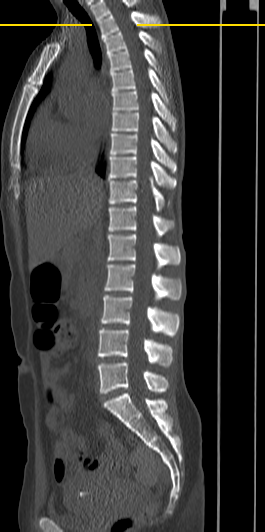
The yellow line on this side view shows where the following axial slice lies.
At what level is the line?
The line runs through the body of T3.
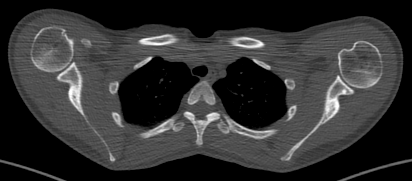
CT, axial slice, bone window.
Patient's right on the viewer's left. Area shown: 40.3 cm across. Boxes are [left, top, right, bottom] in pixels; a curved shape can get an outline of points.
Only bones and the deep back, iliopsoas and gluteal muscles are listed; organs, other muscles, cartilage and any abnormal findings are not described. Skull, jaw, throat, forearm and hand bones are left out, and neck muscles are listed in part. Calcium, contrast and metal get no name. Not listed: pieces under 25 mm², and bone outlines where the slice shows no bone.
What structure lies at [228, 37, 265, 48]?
Left clavicle.
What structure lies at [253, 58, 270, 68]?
Left 1st rib.
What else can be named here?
Right 2nd rib: [109, 81, 118, 93]
Right 3rd rib: [112, 112, 122, 127]
Left humerus: [337, 40, 382, 88]
Left scapula: outline 337,74 353,88 353,93 341,96 337,114 319,127 288,160 283,160 290,147 319,120 324,91
T3 vertebra: [188, 81, 215, 103] and [185, 115, 216, 143]
Right 4th rib: [139, 116, 177, 138]
Right clavicle: [138, 34, 179, 46]
Left deep back muscles: [205, 126, 232, 145]
Part of T4: [217, 120, 228, 133] and [173, 121, 184, 131] and [206, 112, 219, 119] and [185, 112, 193, 116]
Left 4th rib: outline 219,111 247,129 253,131 275,129 276,131 256,139 246,136 232,131
Right scapula: outline 73,60 84,76 83,111 109,148 114,157 112,161 105,145 68,100 67,85 56,79 57,74 and [80, 39, 90, 47]
Right humerus: [30, 26, 75, 72]
Right 1st rib: [134, 57, 152, 68]
Left 2nd rib: [285, 78, 295, 90]
Left 3rd rib: [286, 106, 296, 120]
Right deep back muscles: [169, 124, 195, 143]